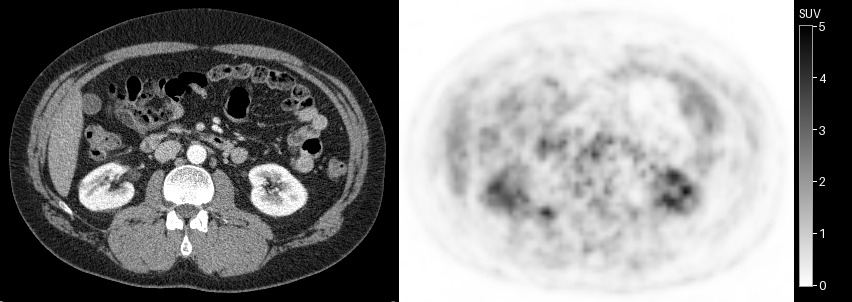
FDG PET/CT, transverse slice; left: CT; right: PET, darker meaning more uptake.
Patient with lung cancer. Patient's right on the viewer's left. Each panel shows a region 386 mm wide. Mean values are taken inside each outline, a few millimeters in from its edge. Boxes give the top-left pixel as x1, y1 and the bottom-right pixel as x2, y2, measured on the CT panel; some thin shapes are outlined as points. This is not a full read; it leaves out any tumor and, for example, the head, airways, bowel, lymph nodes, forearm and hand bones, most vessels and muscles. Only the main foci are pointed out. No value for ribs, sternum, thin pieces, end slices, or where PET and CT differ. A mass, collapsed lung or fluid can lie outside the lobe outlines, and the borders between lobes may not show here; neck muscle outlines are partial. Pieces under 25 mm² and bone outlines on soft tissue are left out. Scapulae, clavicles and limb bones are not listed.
Abdomen.
The gallbladder is at x1=83 y1=94 x2=100 y2=114, mean SUV 0.8. The left kidney is at x1=249 y1=163 x2=307 y2=216, mean SUV 2.6. Right kidney, x1=78 y1=161 x2=134 y2=210, mean SUV 2.5. Liver x1=47 y1=91 x2=83 y2=196: mean SUV 1.4. The pancreas is at x1=169 y1=123 x2=186 y2=133. The aorta is at x1=186 y1=144 x2=206 y2=163, mean SUV 2.7. IVC, x1=155 y1=140 x2=180 y2=160, mean SUV 1.4. Left paraspinal muscles x1=195 y1=224 x2=263 y2=273: mean SUV 0.8. Right paraspinal muscles, x1=110 y1=223 x2=179 y2=270, mean SUV 0.9. Left psoas muscle x1=214 y1=171 x2=234 y2=211: mean SUV 0.9. Right psoas muscle x1=146 y1=174 x2=162 y2=211: mean SUV 1.0. Vertebrae (parts of two levels), x1=164 y1=166 x2=213 y2=203 and x1=198 y1=211 x2=206 y2=231 and x1=166 y1=212 x2=174 y2=228 and x1=172 y1=218 x2=182 y2=228 and x1=191 y1=218 x2=200 y2=228 and x1=181 y1=237 x2=191 y2=254, mean SUV 1.5. Right rib at x1=60 y1=201 x2=71 y2=213.
Increased uptake in or close to the left kidney lies at x1=284 y1=188 x2=289 y2=193; SUV up to 4.7 here.